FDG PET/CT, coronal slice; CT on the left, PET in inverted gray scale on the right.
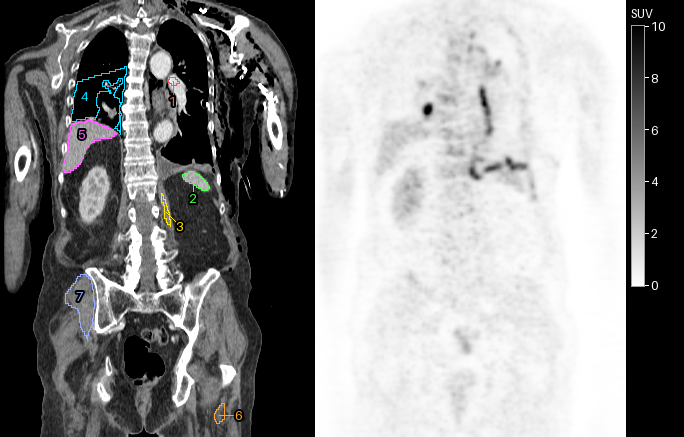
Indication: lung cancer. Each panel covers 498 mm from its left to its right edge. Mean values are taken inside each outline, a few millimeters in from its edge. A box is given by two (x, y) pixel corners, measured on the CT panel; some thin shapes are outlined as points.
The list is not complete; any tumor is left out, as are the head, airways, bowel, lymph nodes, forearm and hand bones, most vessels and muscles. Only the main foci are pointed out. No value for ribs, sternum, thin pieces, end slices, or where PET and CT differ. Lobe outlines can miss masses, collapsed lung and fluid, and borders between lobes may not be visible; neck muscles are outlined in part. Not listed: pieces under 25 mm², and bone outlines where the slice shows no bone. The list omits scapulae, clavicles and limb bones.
The plane lies in the back part of the trunk.
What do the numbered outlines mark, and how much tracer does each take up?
1: pulmonary artery
2: spleen, mean SUV 2.1
3: left psoas muscle
4: lower lobe of the right lung, mean SUV 0.6
5: liver, mean SUV 2.0
6: left gluteus maximus
7: right gluteus medius, mean SUV 0.8
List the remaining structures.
Right kidney: (79, 167)-(108, 222); mean SUV 2.5
Lower lobe of the left lung: (161, 90)-(212, 164); mean SUV 0.8
Upper lobe of the left lung: (157, 21)-(207, 97); mean SUV 0.6 away from the foci
Upper lobe of the right lung: (77, 28)-(127, 80); mean SUV 0.7
Aorta: (149, 53)-(170, 80) and (153, 120)-(170, 142); mean SUV 1.8
Left paraspinal muscles: (145, 0)-(162, 16); mean SUV 1.1
Right paraspinal muscles: (117, 0)-(136, 18); mean SUV 1.1
Right gluteus maximus: (53, 313)-(81, 432); mean SUV 0.7
Left gluteus medius: (201, 279)-(243, 361); mean SUV 0.7
Right psoas muscle: (120, 195)-(125, 215)
Left pelvic bone: outline (208, 268) (217, 270) (218, 275) (199, 304) (197, 331) (191, 343) (190, 355) (185, 364) (185, 372) (193, 382) (190, 384) (188, 395) (184, 402) (177, 406) (172, 398) (178, 385) (175, 369) (181, 354) (190, 342) (187, 332) (177, 325) (185, 301) (185, 287) (190, 285) (192, 294) (200, 293) (202, 287) (194, 286) (194, 283) (207, 273); mean SUV 0.6
Right pelvic bone: (86, 266)-(114, 333) and (97, 383)-(109, 400) and (105, 356)-(111, 374); mean SUV 1.0
Sacrum: (107, 281)-(183, 323); mean SUV 0.7
Vertebrae (parts of 17 levels): (138, 0)-(143, 3) and (137, 8)-(146, 18) and (117, 15)-(138, 25) and (143, 15)-(158, 27) and (130, 32)-(151, 52) and (129, 51)-(147, 67) and (127, 66)-(144, 80) and (125, 79)-(142, 93) and (124, 94)-(143, 108) and (122, 109)-(146, 125) and (123, 126)-(149, 142) and (125, 143)-(152, 160) and (124, 161)-(157, 181) and (127, 182)-(155, 200) and (152, 206)-(158, 217) and (128, 208)-(134, 220) and (117, 225)-(141, 252) and (152, 225)-(166, 248) and (155, 242)-(177, 265) and (124, 246)-(140, 273) and (121, 264)-(139, 284) and (156, 264)-(182, 282); mean SUV 2.0
Right ribs: (97, 17)-(118, 27) and (125, 32)-(130, 38) and (77, 41)-(88, 52) and (71, 64)-(78, 72) and (68, 79)-(74, 89) and (68, 96)-(72, 106) and (65, 116)-(69, 127) and (62, 143)-(66, 155) and (59, 173)-(62, 183) and (61, 208)-(64, 217)
Left ribs: (160, 19)-(163, 22) and (198, 32)-(206, 44) and (152, 34)-(154, 38) and (207, 54)-(212, 63) and (208, 71)-(212, 78) and (208, 86)-(212, 95) and (206, 103)-(212, 112) and (208, 122)-(212, 132) and (211, 146)-(215, 158) and (217, 174)-(220, 185) and (220, 204)-(224, 213)
A focus of increased uptake lies in the right lung field, in or next to the lower lobe of the right lung, at (107, 101)-(118, 119); peak above the display maximum of SUV 10. Increased uptake in the chest, left of the midline, next to the lower lobe of the left lung and the aorta covers (163, 84)-(178, 136) (peak above the display maximum of SUV 10). There is a focus of increased uptake in the chest, left of the midline, next to the spine and the lower lobe of the left lung (SUV up to 7.9 here), at (153, 154)-(169, 179). There is a focus of increased uptake in the chest, left of the midline, next to the lower lobe of the left lung (SUV up to 7.9 here), at (189, 156)-(212, 170). There is a focus of increased uptake in the chest, left of the midline, next to the lower lobe of the left lung (SUV up to 7.5 here), at (169, 161)-(186, 172). A focus of increased uptake lies at the edge of the upper lobe of the left lung, at (178, 60)-(185, 68); SUV up to 4.4 here.